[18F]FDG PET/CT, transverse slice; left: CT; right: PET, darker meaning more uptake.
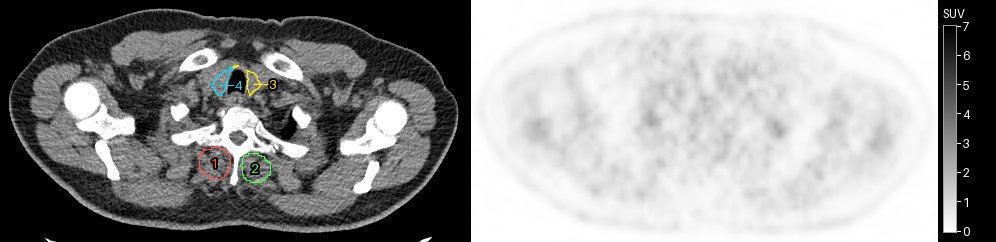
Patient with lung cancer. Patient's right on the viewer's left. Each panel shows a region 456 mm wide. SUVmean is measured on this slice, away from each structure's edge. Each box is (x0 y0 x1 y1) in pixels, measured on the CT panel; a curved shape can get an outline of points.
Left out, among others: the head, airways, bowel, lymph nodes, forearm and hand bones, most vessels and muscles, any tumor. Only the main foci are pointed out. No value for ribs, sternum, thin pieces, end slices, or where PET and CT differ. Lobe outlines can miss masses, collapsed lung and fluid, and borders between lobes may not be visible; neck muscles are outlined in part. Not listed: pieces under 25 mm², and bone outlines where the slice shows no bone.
Level of the thoracic inlet.
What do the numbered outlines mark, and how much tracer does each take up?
1: right paraspinal muscles, mean SUV 0.7
2: left paraspinal muscles, mean SUV 0.7
3: left lobe of the thyroid
4: right lobe of the thyroid
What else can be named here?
Upper lobe of the left lung: (283 123 293 135)
Left clavicle: (263 53 302 81); mean SUV 1.2
Right clavicle: (179 48 217 71); mean SUV 0.9
Left humerus: (369 101 406 136); mean SUV 0.7
Right humerus: (64 81 101 119); mean SUV 0.5
Left scapula: outline 368,122 396,138 391,145 373,154 378,169 370,187 357,193 354,186 363,178 367,161 361,155 343,153 341,143 361,137; mean SUV 0.8
Right scapula: outline 102,104 114,118 129,116 133,119 133,130 112,139 108,145 118,179 108,176 107,167 96,151 98,136 76,124 76,120 87,118; mean SUV 0.9
Vertebrae (parts of two levels): (223 107 256 126) and outline 225,127 235,129 227,133 234,146 241,146 248,138 242,129 252,129 257,139 273,149 272,154 268,154 250,148 239,155 236,180 232,184 233,153 224,145 200,145 205,136 218,135; mean SUV 1.3
Right ribs: (173 106 188 120) and (173 125 218 143)
Left ribs: (293 109 309 128) and outline 258,123 280,141 307,149 299,155 286,154 281,146 276,148 270,139 257,132